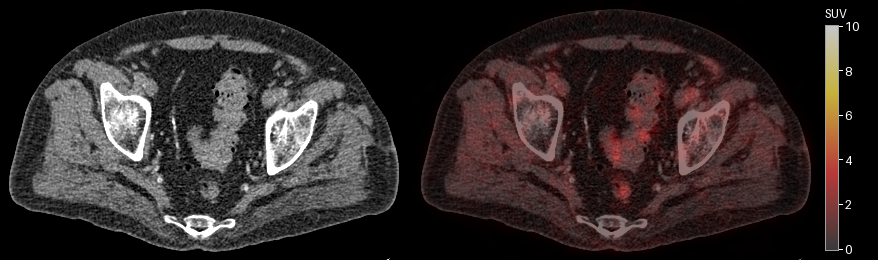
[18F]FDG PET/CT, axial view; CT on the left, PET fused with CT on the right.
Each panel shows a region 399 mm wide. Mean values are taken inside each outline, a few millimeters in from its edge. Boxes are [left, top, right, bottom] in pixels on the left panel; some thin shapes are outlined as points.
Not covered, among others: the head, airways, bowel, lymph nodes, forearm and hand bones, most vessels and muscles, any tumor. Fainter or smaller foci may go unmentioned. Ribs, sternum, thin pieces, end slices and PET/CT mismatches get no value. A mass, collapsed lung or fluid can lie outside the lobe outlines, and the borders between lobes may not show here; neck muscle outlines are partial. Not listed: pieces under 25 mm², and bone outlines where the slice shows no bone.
Pelvis.
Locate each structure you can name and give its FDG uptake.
Anatomy and uptake:
- Left external iliac or femoral artery: [276, 88, 286, 99]
- Right external iliac or femoral artery: [133, 72, 145, 84]
- Left external iliac or femoral vein: [262, 89, 277, 107]
- Right external iliac or femoral vein: [144, 78, 157, 96]
- Left gluteus maximus: [244, 178, 363, 228]; SUVmean 0.6
- Right gluteus maximus: outline 50,151 65,165 101,175 146,198 160,217 160,227 153,230 134,217 103,205 42,191 38,175 45,155; SUVmean 0.7
- Left gluteus medius: [287, 120, 365, 185]; SUVmean 0.8
- Right gluteus medius: [50, 100, 89, 164]; SUVmean 1.1
- Left gluteus minimus: outline 332,112 343,118 334,140 308,164 295,167; SUVmean 0.9
- Right gluteus minimus: [76, 92, 111, 148]; SUVmean 1.1
- Left iliopsoas: [284, 81, 334, 108]; SUVmean 1.0
- Right iliopsoas: [89, 65, 140, 94]; SUVmean 1.0
- Left ilium and acetabulum: [266, 100, 317, 174]; SUVmean 1.0
- Right ilium and acetabulum: [101, 83, 151, 161]; SUVmean 0.8
- Sacrum: [164, 215, 234, 237]; SUVmean 0.6